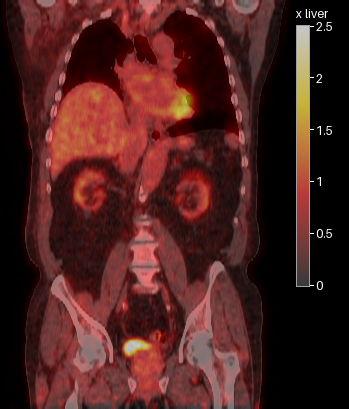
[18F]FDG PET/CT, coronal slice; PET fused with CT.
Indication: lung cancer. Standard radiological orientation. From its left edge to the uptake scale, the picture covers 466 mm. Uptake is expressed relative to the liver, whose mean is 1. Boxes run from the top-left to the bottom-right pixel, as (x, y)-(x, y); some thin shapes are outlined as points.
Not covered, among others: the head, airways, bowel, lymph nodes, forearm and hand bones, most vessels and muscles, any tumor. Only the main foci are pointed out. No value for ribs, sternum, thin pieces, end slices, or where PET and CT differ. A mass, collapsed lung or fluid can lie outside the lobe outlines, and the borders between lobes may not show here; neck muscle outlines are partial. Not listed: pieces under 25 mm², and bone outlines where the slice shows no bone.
The plane lies in the middle of the trunk.
[{"structure": "left adrenal gland", "location": "(172, 159)-(176, 168)"}, {"structure": "right adrenal gland", "location": "(114, 162)-(117, 168)"}, {"structure": "urinary bladder", "location": "(122, 340)-(152, 355)", "uptake": "peak above 2.5 times the liver's mean, the top of the scale"}, {"structure": "left kidney", "location": "(175, 181)-(207, 218)", "uptake": "mean uptake 0.9 times the liver's"}, {"structure": "right kidney", "location": "(73, 172)-(105, 214)", "uptake": "mean uptake 1.1 times the liver's"}, {"structure": "liver", "location": "(51, 81)-(131, 180) and (136, 137)-(146, 155)", "uptake": "mean uptake on this slice 1.0 times the whole liver's mean"}, {"structure": "left lower lobe", "location": "(170, 75)-(237, 136)", "uptake": "mean uptake 0.2 times the liver's"}, {"structure": "right lower lobe", "location": "outline (101, 75) (104, 75) (104, 77) (107, 78) (111, 84) (116, 84) (116, 86) (119, 87) (121, 96) (118, 96) (117, 91) (114, 90) (113, 86) (108, 86) (107, 83) (102, 83) (101, 80) (87, 80) (87, 78) (100, 78)"}, {"structure": "right middle lobe", "location": "(103, 66)-(118, 86)"}, {"structure": "left upper lobe", "location": "(164, 12)-(226, 86)", "uptake": "mean uptake 0.3 times the liver's"}, {"structure": "right upper lobe", "location": "(64, 22)-(132, 90)", "uptake": "mean uptake 0.2 times the liver's"}, {"structure": "spleen", "location": "(224, 134)-(237, 149)", "uptake": "mean uptake 0.6 times the liver's"}, {"structure": "stomach", "location": "(169, 134)-(194, 149)", "uptake": "mean uptake 0.8 times the liver's"}, {"structure": "myocardium", "location": "(169, 97)-(189, 121)", "uptake": "peak uptake 2.1 times the liver's mean"}, {"structure": "left atrium", "location": "(130, 78)-(173, 118)", "uptake": "mean uptake 0.9 times the liver's"}, {"structure": "right atrium", "location": "(129, 106)-(141, 121)"}, {"structure": "left ventricle", "location": "(171, 109)-(173, 115)"}, {"structure": "aorta", "location": "(140, 144)-(166, 196) and (153, 34)-(173, 52)", "uptake": "mean uptake 0.8 times the liver's"}, {"structure": "left iliac vein", "location": "(161, 284)-(168, 299)"}, {"structure": "right iliac vein", "location": "(116, 284)-(126, 311)"}, {"structure": "inferior vena cava", "location": "(119, 116)-(150, 174)", "uptake": "mean uptake 0.8 times the liver's"}, {"structure": "portal and splenic vein", "location": "(197, 153)-(203, 158)"}, {"structure": "pulmonary artery", "location": "(125, 66)-(146, 77) and (161, 56)-(178, 68)", "uptake": "mean uptake 0.8 times the liver's"}, {"structure": "left gluteus medius", "location": "(217, 272)-(244, 346)", "uptake": "mean uptake 0.3 times the liver's"}, {"structure": "right gluteus medius", "location": "(40, 300)-(59, 355)", "uptake": "mean uptake 0.4 times the liver's"}, {"structure": "left gluteus minimus", "location": "(210, 297)-(230, 349)", "uptake": "mean uptake 0.4 times the liver's"}, {"structure": "right gluteus minimus", "location": "(58, 303)-(72, 346)", "uptake": "mean uptake 0.5 times the liver's"}, {"structure": "left iliopsoas", "location": "outline (157, 225) (162, 225) (165, 228) (181, 256) (185, 286) (190, 287) (196, 281) (206, 281) (206, 289) (200, 302) (188, 314) (163, 274) (161, 256) (158, 249) (159, 240) (156, 233)", "uptake": "mean uptake 0.4 times the liver's"}, {"structure": "right iliopsoas", "location": "outline (117, 244) (121, 244) (124, 247) (125, 271) (118, 290) (118, 296) (107, 312) (105, 321) (103, 324) (97, 324) (75, 302) (72, 293) (87, 293) (87, 296) (91, 297) (92, 300) (98, 299) (108, 259) and (80, 378)-(85, 389)", "uptake": "mean uptake 0.5 times the liver's"}, {"structure": "left ilium and acetabulum", "location": "outline (214, 262) (220, 262) (224, 271) (219, 272) (210, 290) (209, 308) (212, 336) (210, 339) (196, 339) (195, 342) (192, 342) (188, 349) (182, 350) (182, 361) (179, 361) (180, 343) (187, 318) (204, 299) (210, 283) (210, 269)", "uptake": "mean uptake 0.5 times the liver's"}, {"structure": "left inferior pubic (ischiopubic) ramus", "location": "(158, 378)-(168, 392)"}, {"structure": "right ilium and acetabulum", "location": "outline (58, 275) (63, 278) (69, 296) (72, 297) (74, 302) (86, 312) (89, 318) (92, 318) (93, 322) (97, 322) (98, 325) (104, 328) (112, 347) (112, 361) (109, 361) (108, 353) (103, 352) (102, 349) (97, 349) (96, 346) (81, 346) (81, 343) (78, 342) (77, 331) (67, 306) (58, 296) (54, 296) (51, 289) (53, 281)", "uptake": "mean uptake 0.5 times the liver's"}, {"structure": "right pubic bone", "location": "(128, 378)-(135, 392)"}, {"structure": "left clavicle", "location": "(193, 0)-(196, 2)"}, {"structure": "left femur", "location": "(187, 337)-(239, 408)", "uptake": "mean uptake 0.3 times the liver's"}, {"structure": "right femur", "location": "(73, 343)-(105, 374) and (66, 381)-(77, 408)", "uptake": "mean uptake 0.3 times the liver's"}, {"structure": "left humerus", "location": "(232, 0)-(257, 11)", "uptake": "mean uptake 0.1 times the liver's"}, {"structure": "right humerus", "location": "(37, 0)-(55, 5)"}, {"structure": "left scapula", "location": "(217, 0)-(222, 2)"}, {"structure": "right scapula", "location": "(70, 0)-(75, 2)"}, {"structure": "vertebrae (parts of six levels)", "location": "(140, 0)-(160, 2) and (143, 3)-(155, 15) and (143, 215)-(146, 218) and (140, 222)-(149, 224) and (135, 231)-(151, 239) and (130, 244)-(157, 264) and (133, 269)-(157, 283)", "uptake": "mean uptake 0.8 times the liver's"}, {"structure": "right ribs", "location": "(101, 9)-(110, 18) and (82, 22)-(91, 27) and (72, 34)-(77, 43) and (65, 53)-(70, 61) and (59, 72)-(64, 83) and (55, 91)-(60, 99) and (51, 106)-(55, 118) and (46, 128)-(51, 143) and (46, 159)-(50, 164) and (47, 184)-(50, 193)"}, {"structure": "left ribs", "location": "(186, 9)-(196, 15) and (205, 22)-(214, 27) and (217, 37)-(223, 46) and (224, 56)-(229, 65) and (229, 75)-(234, 86) and (232, 94)-(236, 105) and (236, 112)-(241, 121) and (239, 131)-(243, 143) and (242, 156)-(247, 164) and (241, 187)-(245, 193)"}]